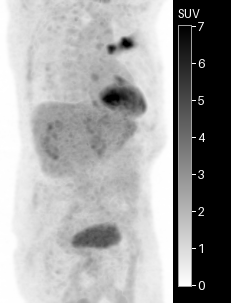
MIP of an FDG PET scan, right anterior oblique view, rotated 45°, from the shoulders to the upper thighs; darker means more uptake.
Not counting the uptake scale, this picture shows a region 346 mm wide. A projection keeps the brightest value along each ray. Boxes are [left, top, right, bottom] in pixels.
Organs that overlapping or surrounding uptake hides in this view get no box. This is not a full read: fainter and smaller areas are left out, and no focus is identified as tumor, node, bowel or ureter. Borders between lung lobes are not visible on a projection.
The heart is at [83, 64, 146, 117], peak above SUV 7, the top of the scale. Liver [30, 102, 140, 180]: projected value about SUV 2.5. The left kidney is at [79, 109, 111, 161], peak SUV 4.1 in this picture. Right kidney, [34, 115, 70, 164], peak SUV 4.4 in this picture. Urinary bladder, [69, 223, 121, 255], peak SUV 5.1 in this picture.
Increased uptake in the left lung field, in or next to the left upper lobe covers [105, 37, 135, 54] (peak above SUV 7, the top of the scale).